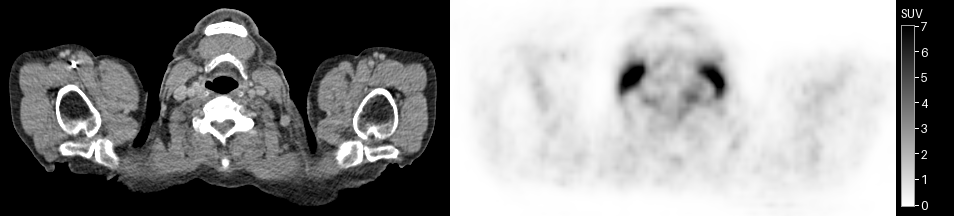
FDG PET/CT, axial view; left: CT; right: PET, darker meaning more uptake.
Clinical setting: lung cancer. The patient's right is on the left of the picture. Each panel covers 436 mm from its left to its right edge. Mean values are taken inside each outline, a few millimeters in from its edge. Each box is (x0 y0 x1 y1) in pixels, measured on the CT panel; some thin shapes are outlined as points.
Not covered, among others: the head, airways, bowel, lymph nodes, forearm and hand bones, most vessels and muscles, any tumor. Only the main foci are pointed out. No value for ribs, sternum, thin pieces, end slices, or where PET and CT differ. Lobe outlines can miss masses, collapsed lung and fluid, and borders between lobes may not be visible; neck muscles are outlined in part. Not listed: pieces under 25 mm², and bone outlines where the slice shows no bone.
Level of the middle cervical spine.
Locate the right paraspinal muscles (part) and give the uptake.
At (187 135 214 161); mean SUV 1.2.
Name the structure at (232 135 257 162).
Left paraspinal muscles (part), mean SUV 1.1.
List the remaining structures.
Left scapula: (362 142 398 161); mean SUV 0.5
Left humerus: (353 88 397 141); mean SUV 0.9
Right scapula: (60 136 96 157); mean SUV 0.5
Right clavicle: (95 140 116 161)
Right humerus: (56 85 100 136); mean SUV 0.4
Left clavicle: (336 142 363 164); mean SUV 0.9
Cervical vertebrae (parts of three levels): (208 97 230 106) and (193 102 253 142) and (222 160 227 165); mean SUV 2.0
Focal uptake at the level of the middle of the neck, right of the midline, in front of the spine, at (167 58 199 98): peak above the display maximum of SUV 7. A focus of increased uptake lies at the level of the middle of the neck, left of the midline, in front of the spine, at (232 59 277 106); peak above the display maximum of SUV 7. A focus of increased uptake lies at the level of the middle of the neck, right of the midline, next to the spine, at (193 97 207 106); SUV up to 3.6 here.